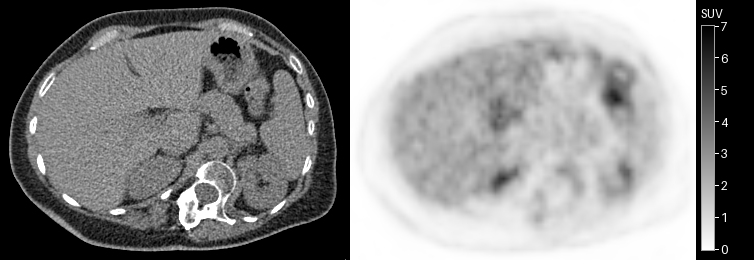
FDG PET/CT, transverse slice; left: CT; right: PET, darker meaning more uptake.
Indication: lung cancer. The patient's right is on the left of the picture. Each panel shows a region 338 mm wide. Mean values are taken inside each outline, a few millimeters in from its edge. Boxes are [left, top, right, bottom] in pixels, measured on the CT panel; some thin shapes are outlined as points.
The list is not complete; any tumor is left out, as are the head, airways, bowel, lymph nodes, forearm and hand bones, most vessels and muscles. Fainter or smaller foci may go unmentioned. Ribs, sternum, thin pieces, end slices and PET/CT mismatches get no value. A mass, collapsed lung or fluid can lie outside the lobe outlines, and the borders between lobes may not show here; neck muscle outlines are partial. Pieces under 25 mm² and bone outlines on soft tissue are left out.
Abdominal level.
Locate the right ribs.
At [40, 74, 53, 95] and [29, 117, 36, 132] and [37, 154, 44, 172] and [160, 190, 170, 198] and [63, 194, 78, 205] and [110, 210, 124, 213].
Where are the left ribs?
At [290, 56, 301, 72] and [307, 94, 313, 105] and [308, 120, 313, 133] and [303, 156, 310, 172] and [273, 200, 284, 212] and [245, 217, 256, 221].
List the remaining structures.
Stomach with its contents: [203, 34, 256, 92]; mean SUV 1.9; within 1 cm of its outline or inside it: SUV up to 4.2 here
Left paraspinal muscles: [197, 220, 246, 238]; mean SUV 0.8
Spleen: [260, 69, 306, 178]; mean SUV 1.9
Liver: [39, 31, 218, 207]; mean SUV 2.3 away from the focus
Vertebrae (parts of two levels): [182, 160, 235, 221] and [177, 196, 210, 222]; mean SUV 2.1
Right kidney: [126, 156, 181, 198]; mean SUV 3.3
IVC: [162, 133, 195, 155]; mean SUV 1.7
Pancreas: [197, 89, 256, 145]; mean SUV 1.9
Aorta: [205, 136, 227, 158]; mean SUV 1.7
Right paraspinal muscles: [128, 203, 173, 227]; mean SUV 0.6
Portal or splenic vein: [143, 117, 161, 125]
Left kidney: [239, 154, 287, 207]; mean SUV 2.4
On PET there is increased uptake at [273, 169, 278, 176], in or next to the left kidney (SUV up to 4.3 here). On PET there is increased uptake at [142, 171, 165, 189], in or next to the right kidney (SUV up to 5.6 here).
There is a focus of increased uptake over the liver (SUV up to 4.6 here), at [142, 116, 151, 128].
There is increased uptake at [256, 83, 276, 106] (SUV up to 6.2 here).